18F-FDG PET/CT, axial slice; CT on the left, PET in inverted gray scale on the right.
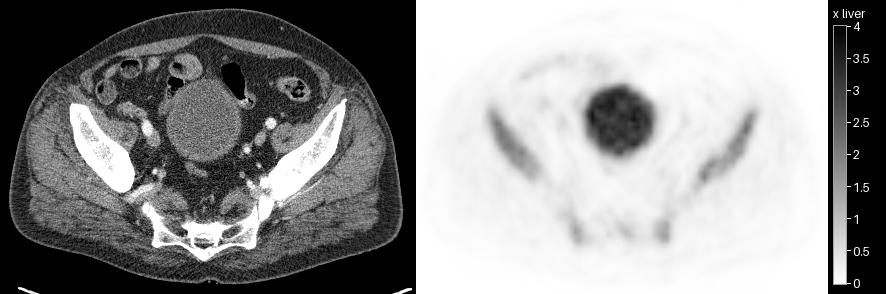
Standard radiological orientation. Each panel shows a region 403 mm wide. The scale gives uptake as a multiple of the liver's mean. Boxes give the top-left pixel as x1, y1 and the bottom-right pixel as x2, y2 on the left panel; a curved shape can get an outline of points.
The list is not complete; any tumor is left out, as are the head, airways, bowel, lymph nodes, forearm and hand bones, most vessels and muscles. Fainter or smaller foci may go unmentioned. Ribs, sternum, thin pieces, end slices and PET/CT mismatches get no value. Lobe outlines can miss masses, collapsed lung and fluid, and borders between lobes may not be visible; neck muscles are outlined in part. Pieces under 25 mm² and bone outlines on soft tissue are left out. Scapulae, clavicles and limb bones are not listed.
Pelvic level.
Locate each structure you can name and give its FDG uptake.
Anatomy and uptake:
- Left iliac artery: x1=265 y1=117 x2=275 y2=129
- Right iliac artery: x1=142 y1=121 x2=152 y2=135
- Left iliac vein: x1=254 y1=131 x2=265 y2=146
- Right iliac vein: x1=148 y1=131 x2=159 y2=146
- Left gluteus maximus: x1=254 y1=201 x2=375 y2=261; about 0.1 x liver
- Right gluteus maximus: x1=29 y1=185 x2=152 y2=258; about 0.1 x liver
- Left gluteus medius: outline 367,121 375,127 381,147 366,187 346,200 296,209 296,202 345,158 356,140 357,131; about 0.2 x liver
- Right gluteus medius: outline 39,117 47,119 52,143 59,155 110,204 88,196 62,195 40,183 31,160 31,127; about 0.2 x liver
- Left gluteus minimus: outline 350,108 362,111 366,121 353,134 344,158 326,175 317,176 339,146 343,122; about 0.2 x liver
- Right gluteus minimus: outline 54,107 64,110 73,144 101,183 80,172 63,152 51,123; about 0.2 x liver
- Left iliopsoas muscle: outline 333,93 339,93 338,104 312,136 290,152 282,152 274,146 271,140 274,128 306,121; about 0.3 x liver
- Right iliopsoas muscle: outline 73,91 78,91 109,117 132,124 136,130 132,144 122,147 111,140 97,126 88,108 74,100; about 0.3 x liver
- Left pelvic bone: outline 343,99 346,99 346,109 335,152 306,183 281,203 274,204 267,218 260,220 260,196 266,192 262,189 263,182 283,156 310,140; about 1.2 x liver
- Right pelvic bone: x1=69 y1=102 x2=135 y2=192 and x1=142 y1=202 x2=149 y2=215; about 1.3 x liver
- Sacrum: x1=148 y1=205 x2=259 y2=260; about 0.7 x liver
Further areas of uptake in the abdomen or pelvis: x1=169 y1=86 x2=236 y2=155; up to 3.7 x liver.